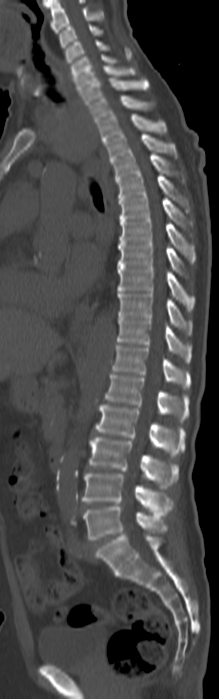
Sagittal CT following the curve of the spine, bone window.
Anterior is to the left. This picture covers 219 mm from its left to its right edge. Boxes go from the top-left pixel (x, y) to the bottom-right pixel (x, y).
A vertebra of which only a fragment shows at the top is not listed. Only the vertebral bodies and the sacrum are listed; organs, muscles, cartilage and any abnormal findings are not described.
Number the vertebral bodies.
[{"structure": "C2", "location": "(51, 0) to (68, 32) (cut by the top edge)"}, {"structure": "C3", "location": "(59, 28) to (74, 43)"}, {"structure": "C4", "location": "(65, 44) to (81, 59)"}, {"structure": "C5", "location": "(70, 60) to (88, 74)"}, {"structure": "C6", "location": "(74, 72) to (94, 87)"}, {"structure": "C7", "location": "(81, 84) to (100, 101)"}, {"structure": "T1", "location": "(90, 101) to (108, 117)"}, {"structure": "T2", "location": "(100, 118) to (118, 137)"}, {"structure": "T3", "location": "(107, 138) to (127, 156)"}, {"structure": "T4", "location": "(113, 156) to (138, 176)"}, {"structure": "T5", "location": "(119, 177) to (144, 197)"}, {"structure": "T6", "location": "(122, 198) to (149, 218)"}, {"structure": "T7", "location": "(122, 222) to (152, 242)"}, {"structure": "T8", "location": "(120, 246) to (152, 266)"}, {"structure": "T9", "location": "(120, 270) to (152, 290)"}, {"structure": "T10", "location": "(120, 294) to (152, 317)"}, {"structure": "T11", "location": "(119, 321) to (150, 341)"}, {"structure": "T12", "location": "(114, 347) to (147, 371)"}, {"structure": "L1", "location": "(107, 375) to (142, 404)"}, {"structure": "L2", "location": "(98, 408) to (138, 434)"}, {"structure": "L3", "location": "(90, 438) to (130, 467)"}, {"structure": "L4", "location": "(84, 474) to (122, 500)"}, {"structure": "L5", "location": "(85, 507) to (121, 539)"}, {"structure": "sacrum and coccyx", "location": "(95, 534) to (199, 674)"}]